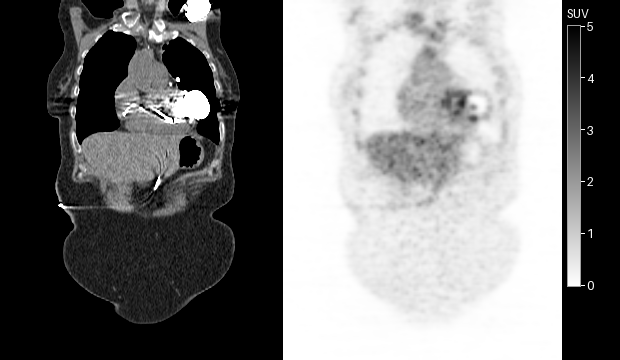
[18F]FDG PET/CT, coronal slice; CT on the left, PET in inverted gray scale on the right.
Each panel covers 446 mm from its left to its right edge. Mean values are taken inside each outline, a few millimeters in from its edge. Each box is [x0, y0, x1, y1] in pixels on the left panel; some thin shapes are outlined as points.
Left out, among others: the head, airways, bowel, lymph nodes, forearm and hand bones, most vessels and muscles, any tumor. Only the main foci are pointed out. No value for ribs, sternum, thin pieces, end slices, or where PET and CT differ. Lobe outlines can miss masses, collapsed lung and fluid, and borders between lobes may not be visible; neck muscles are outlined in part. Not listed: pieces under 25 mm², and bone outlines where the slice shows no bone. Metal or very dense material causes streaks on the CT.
The plane lies in the front part of the trunk.
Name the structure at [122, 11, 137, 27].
Right clavicle, SUVmean about 2.2.
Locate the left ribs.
At [187, 39, 194, 44] and [203, 52, 208, 57] and [209, 64, 215, 70] and [214, 82, 218, 89] and [219, 124, 223, 138].
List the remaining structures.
Right upper lobe: [79, 32, 135, 85]; SUVmean about 0.3, well below the liver
Left ventricle: [169, 94, 201, 115]; SUVmean about 1.4, below the liver
Left clavicle: [155, 21, 163, 31]
Stomach: [178, 135, 203, 168]; SUVmean about 0.7, well below the liver
Aorta: [128, 51, 150, 89]; SUVmean about 1.7, below the liver
Right lower lobe: [78, 137, 82, 141]
Right ventricle: [126, 79, 178, 132]; SUVmean about 1.6, below the liver
Pulmonary artery: [151, 64, 166, 80]; SUVmean about 1.6, below the liver
Right atrium: [114, 77, 138, 117]; SUVmean about 1.6, below the liver
Right middle lobe: [75, 79, 121, 136]; SUVmean about 0.3, well below the liver
Liver: [81, 131, 183, 192]; SUVmean about 2.2
Right ribs: [95, 36, 100, 42] and [82, 51, 86, 57] and [78, 66, 82, 74] and [74, 86, 78, 95] and [71, 107, 74, 117] and [71, 131, 79, 149]
Left lower lobe: [198, 109, 218, 141]
Myocardium: outline 165,88 176,88 179,92 199,92 202,98 196,93 189,93 185,96 169,96 168,102 170,106 179,114 186,116 186,119 179,121 174,117 165,115 157,104 158,96; SUVmean about 2.9, above the liver
Left upper lobe: [163, 37, 215, 108] and [197, 124, 203, 128]; SUVmean about 0.3, well below the liver